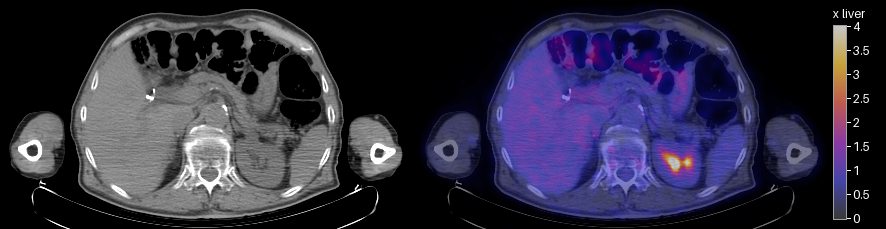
18F-FDG PET/CT, transverse slice; CT on the left, PET fused with CT on the right.
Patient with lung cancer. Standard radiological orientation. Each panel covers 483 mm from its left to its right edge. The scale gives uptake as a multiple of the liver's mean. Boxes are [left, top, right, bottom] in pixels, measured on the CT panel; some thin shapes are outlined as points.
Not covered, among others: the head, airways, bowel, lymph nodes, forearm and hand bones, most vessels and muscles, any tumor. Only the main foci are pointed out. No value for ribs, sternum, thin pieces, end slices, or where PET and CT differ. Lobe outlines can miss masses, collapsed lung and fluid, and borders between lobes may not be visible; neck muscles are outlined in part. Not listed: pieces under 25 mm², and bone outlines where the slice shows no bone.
The slice passes through the abdomen.
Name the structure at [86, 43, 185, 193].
Liver, mean uptake on this slice 1.0 times the whole liver's mean.
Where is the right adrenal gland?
At [173, 131, 183, 144].
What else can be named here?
Left ribs: [302, 48, 310, 50] and [322, 76, 327, 92] and [328, 107, 333, 122] and [319, 149, 329, 167] and [227, 167, 242, 185] and [282, 187, 300, 196]
Left deep back muscles: [215, 188, 269, 208]; mean uptake 0.4 times the liver's
Right humerus: [19, 140, 41, 160]; mean uptake 0.2 times the liver's
Vertebra: [185, 138, 232, 192]; mean uptake 0.9 times the liver's
Inferior vena cava: [171, 107, 194, 132]; mean uptake 0.9 times the liver's
Portal and splenic vein: [173, 86, 199, 100] and [236, 114, 248, 126]; mean uptake 0.9 times the liver's
Right ribs: [92, 74, 97, 89] and [81, 107, 85, 121] and [85, 147, 95, 167] and [174, 166, 190, 187] and [111, 185, 128, 197]
Left adrenal gland: [234, 122, 248, 134]
Stomach: [250, 59, 276, 112]; mean uptake 1.2 times the liver's
Pancreas: outline 199,72 219,73 225,77 245,96 247,112 258,125 279,125 286,128 288,134 277,143 275,135 269,136 250,129 248,122 239,115 234,101 216,86 208,85 200,89 188,85 190,76; mean uptake 0.8 times the liver's
Left humerus: [367, 141, 394, 163]; mean uptake 0.2 times the liver's
Aorta: [204, 103, 227, 126]; mean uptake 0.8 times the liver's
Right deep back muscles: [151, 189, 205, 207]; mean uptake 0.4 times the liver's
Left kidney: [237, 137, 284, 186]; mean uptake 1.6 times the liver's
Spleen: [290, 125, 326, 184]; mean uptake 0.8 times the liver's
Increased uptake in or close to the left kidney lies at [246, 152, 276, 172]; peak above 4 times the liver's mean, the top of the scale.